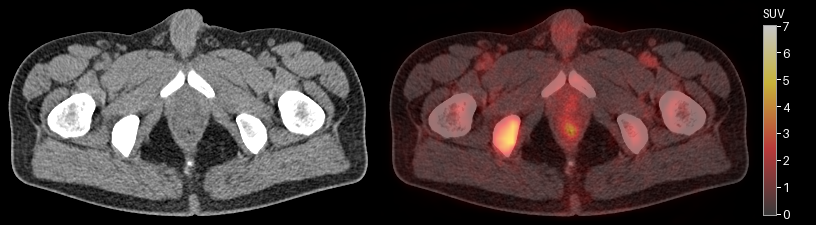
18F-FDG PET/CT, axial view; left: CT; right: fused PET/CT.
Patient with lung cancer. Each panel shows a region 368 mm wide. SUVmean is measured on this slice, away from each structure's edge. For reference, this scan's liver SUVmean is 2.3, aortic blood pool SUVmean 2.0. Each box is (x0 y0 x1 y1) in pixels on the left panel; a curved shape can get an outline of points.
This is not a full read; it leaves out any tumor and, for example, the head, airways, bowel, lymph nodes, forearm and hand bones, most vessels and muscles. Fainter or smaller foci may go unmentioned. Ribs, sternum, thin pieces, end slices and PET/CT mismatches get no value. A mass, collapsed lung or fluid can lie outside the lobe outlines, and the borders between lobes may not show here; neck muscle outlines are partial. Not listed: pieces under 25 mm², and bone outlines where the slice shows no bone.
Pelvis.
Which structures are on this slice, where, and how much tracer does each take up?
| Structure | Location | Uptake |
|---|---|---|
| left gluteus maximus | (207 137 341 198) | mean SUV 0.5 |
| right gluteus maximus | (37 140 177 198) | mean SUV 0.6 |
| left iliopsoas muscle | (275 69 294 90) | mean SUV 0.7 |
| right iliopsoas muscle | (77 72 96 91) | mean SUV 0.6 |
| left ischium | (237 114 267 153) | mean SUV 1.5 |
| left pubis | (188 70 214 98) | mean SUV 1.6 |
| right ischium | (111 116 138 156) | mean SUV 3.6 |
| right pubis | (160 73 184 97) | - |
| left femur | (278 90 323 134) | mean SUV 1.1 |
| right femur | (48 93 94 136) | mean SUV 1.1 |